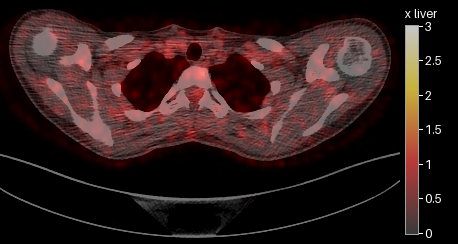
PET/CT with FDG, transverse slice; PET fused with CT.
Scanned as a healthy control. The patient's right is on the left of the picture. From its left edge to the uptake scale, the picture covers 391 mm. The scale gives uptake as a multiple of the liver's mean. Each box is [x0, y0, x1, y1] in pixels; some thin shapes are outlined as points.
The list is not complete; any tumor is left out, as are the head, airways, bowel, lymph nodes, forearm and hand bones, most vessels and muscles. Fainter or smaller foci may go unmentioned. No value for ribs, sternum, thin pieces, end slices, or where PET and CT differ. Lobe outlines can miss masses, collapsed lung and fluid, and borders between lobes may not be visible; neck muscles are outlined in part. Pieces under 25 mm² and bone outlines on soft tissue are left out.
Lower neck and top of the chest.
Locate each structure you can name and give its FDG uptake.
The left upper lobe is at [211, 55, 269, 111], mean uptake 0.3 times the liver's. The right upper lobe is at [122, 52, 187, 111], mean uptake 0.3 times the liver's. The left deep back muscles are at [196, 110, 225, 132], mean uptake 0.5 times the liver's. The right deep back muscles are at [161, 109, 191, 129], mean uptake 0.4 times the liver's. Left clavicle at [257, 38, 283, 52]. Right clavicle at [104, 35, 133, 49]. The left humerus is at [335, 36, 372, 77], mean uptake 0.1 times the liver's. Right humerus, [31, 24, 61, 59], mean uptake 0.1 times the liver's. Left scapula, [306, 44, 339, 83] and outline 341,93 349,95 316,130 303,135 321,116 330,99 and [288, 91, 303, 109] and [272, 118, 282, 139], mean uptake 0.4 times the liver's. Right scapula outline 45,77 62,85 79,115 89,118 98,111 110,129 110,144 103,143 75,122 and [58, 41, 91, 70] and [87, 83, 97, 108]: mean uptake 0.5 times the liver's. Vertebrae (parts of two levels), [178, 67, 211, 88] and [164, 90, 188, 112] and [199, 90, 223, 115], mean uptake 0.7 times the liver's. Right ribs at [127, 59, 140, 68] and [112, 84, 118, 95] and [156, 84, 177, 111] and [125, 110, 153, 120]. The left ribs are at [252, 61, 263, 68] and [272, 81, 280, 92] and [211, 87, 231, 112] and [244, 107, 271, 119].